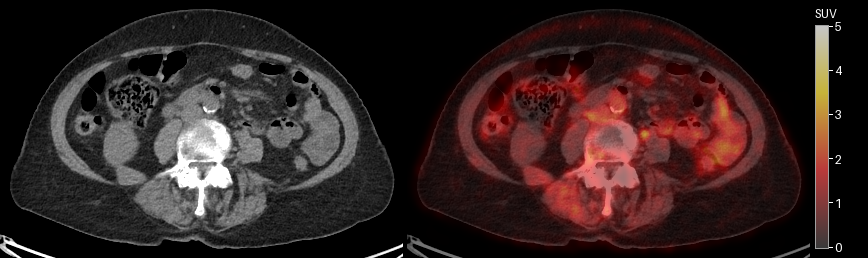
PET/CT with FDG, axial view; left: CT; right: fused PET/CT.
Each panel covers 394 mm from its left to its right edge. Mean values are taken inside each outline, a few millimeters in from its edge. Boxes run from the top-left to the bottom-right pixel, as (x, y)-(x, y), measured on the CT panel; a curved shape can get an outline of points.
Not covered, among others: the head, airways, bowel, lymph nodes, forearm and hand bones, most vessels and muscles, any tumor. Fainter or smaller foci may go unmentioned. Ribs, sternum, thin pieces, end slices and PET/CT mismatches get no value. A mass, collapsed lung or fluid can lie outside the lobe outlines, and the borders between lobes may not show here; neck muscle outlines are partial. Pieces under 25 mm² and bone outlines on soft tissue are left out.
Abdomen.
| Structure | Location | Uptake |
|---|---|---|
| right kidney | (104, 121)-(138, 165) | - |
| aorta | (204, 98)-(218, 112) | - |
| inferior vena cava | (181, 104)-(201, 120) | SUVmean 1.9 |
| left deep back muscles | (209, 179)-(263, 227) | SUVmean 0.9 |
| right deep back muscles | (137, 182)-(194, 224) | SUVmean 1.5 |
| left psoas | (236, 130)-(261, 162) | SUVmean 0.8 |
| right psoas | (155, 121)-(179, 161) | SUVmean 0.9 |
| vertebrae (parts of two levels) | (207, 121)-(229, 148) and outline (188, 133) (222, 157) (218, 162) (191, 161) (187, 165) (200, 181) (209, 175) (202, 190) (202, 214) (196, 213) (199, 188) (190, 172) (183, 176) (181, 186) (173, 176) (158, 175) (178, 163) (178, 143) and (213, 164)-(231, 186) and (209, 172)-(223, 186) and (183, 173)-(194, 186) | SUVmean 1.8 |